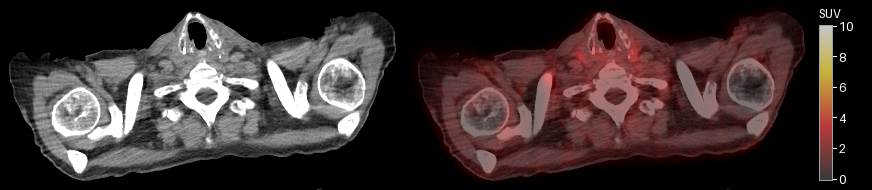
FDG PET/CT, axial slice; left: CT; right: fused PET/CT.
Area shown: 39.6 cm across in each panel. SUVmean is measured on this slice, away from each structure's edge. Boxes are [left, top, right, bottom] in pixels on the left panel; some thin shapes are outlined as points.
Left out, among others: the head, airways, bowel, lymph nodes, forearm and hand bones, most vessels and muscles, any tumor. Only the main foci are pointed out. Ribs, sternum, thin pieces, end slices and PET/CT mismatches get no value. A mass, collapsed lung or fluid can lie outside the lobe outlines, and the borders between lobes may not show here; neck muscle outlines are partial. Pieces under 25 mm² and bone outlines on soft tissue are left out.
The slice passes through the thoracic inlet.
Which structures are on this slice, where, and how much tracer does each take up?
| Structure | Location | Uptake |
|---|---|---|
| left deep back muscles | [216, 112, 240, 139] | SUVmean 1.5 |
| right deep back muscles | [178, 113, 203, 142] | SUVmean 1.3 |
| left clavicle | outline 269,62 274,63 280,71 305,118 294,116 283,105 269,71 | SUVmean 0.6 |
| right clavicle | [123, 74, 141, 134] | SUVmean 0.9 |
| left humerus | [318, 58, 364, 111] | SUVmean 0.5 |
| right humerus | [52, 88, 99, 136] | SUVmean 0.7 |
| left scapula | [294, 83, 324, 116] and [338, 110, 358, 134] | SUVmean 0.7 |
| right scapula | [86, 106, 123, 139] and [67, 150, 86, 171] | SUVmean 1.0 |
| vertebrae (parts of three levels) | [189, 62, 215, 79] and [177, 77, 229, 127] and [231, 101, 244, 113] and [169, 109, 181, 120] | SUVmean 1.5 |
| right rib | [155, 85, 177, 96] | - |
| left ribs | [228, 79, 257, 88] and [241, 99, 253, 107] | - |